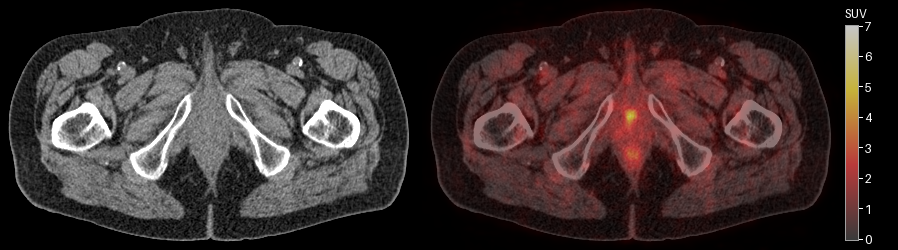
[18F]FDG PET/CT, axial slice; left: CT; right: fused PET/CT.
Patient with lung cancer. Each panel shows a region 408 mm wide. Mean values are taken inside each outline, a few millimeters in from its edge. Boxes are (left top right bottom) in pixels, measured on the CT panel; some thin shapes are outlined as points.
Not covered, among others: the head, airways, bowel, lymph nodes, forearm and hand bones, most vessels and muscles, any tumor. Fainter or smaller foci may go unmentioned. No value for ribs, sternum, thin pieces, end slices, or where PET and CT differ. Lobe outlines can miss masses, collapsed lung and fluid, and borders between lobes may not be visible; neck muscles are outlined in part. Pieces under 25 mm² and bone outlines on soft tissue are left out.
Pelvis.
The left gluteus maximus is at (245 152 373 218), SUVmean about 0.5. Right gluteus maximus (48 156 181 216): SUVmean about 0.6. The left iliopsoas is at (314 88 328 104). Right iliopsoas, (88 86 107 107), SUVmean about 1.1. Left inferior pubic (ischiopubic) ramus and ischium outline 226,94 239,103 257,131 287,149 287,164 279,172 268,176 260,172 255,164 254,148 226,108: SUVmean about 0.8. Right inferior pubic (ischiopubic) ramus and ischium outline 188,94 190,110 165,152 167,164 164,172 156,179 145,178 132,167 132,152 150,145 160,135: SUVmean about 0.8. Left femur (303 100 360 149): SUVmean about 0.6. Right femur (51 103 110 151): SUVmean about 0.6.